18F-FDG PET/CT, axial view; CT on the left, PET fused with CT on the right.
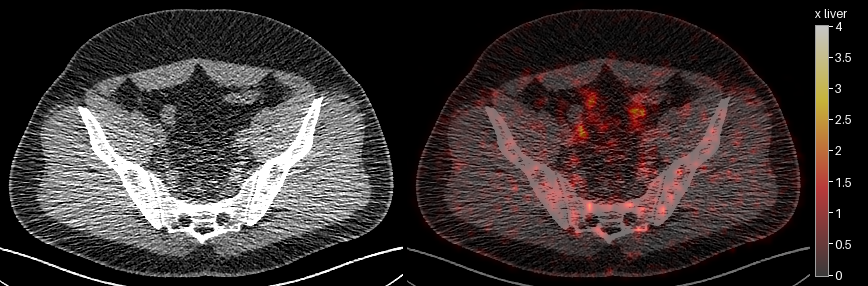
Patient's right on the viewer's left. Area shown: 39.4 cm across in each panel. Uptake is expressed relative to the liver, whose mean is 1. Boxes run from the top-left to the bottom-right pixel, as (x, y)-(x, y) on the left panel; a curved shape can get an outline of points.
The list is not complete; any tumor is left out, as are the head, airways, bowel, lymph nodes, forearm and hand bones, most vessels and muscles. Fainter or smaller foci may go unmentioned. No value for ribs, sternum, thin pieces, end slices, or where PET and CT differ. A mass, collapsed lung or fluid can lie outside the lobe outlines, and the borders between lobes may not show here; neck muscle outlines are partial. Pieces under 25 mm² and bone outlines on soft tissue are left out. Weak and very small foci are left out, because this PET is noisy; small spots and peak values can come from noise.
Pelvic level.
On this slice:
- Left iliac artery: (239, 126)-(246, 132)
- Right iliac artery: (153, 123)-(161, 131)
- Left iliac vein: (236, 133)-(248, 148)
- Right iliac vein: (156, 132)-(166, 146)
- Left deep back muscles: (218, 235)-(234, 248)
- Right deep back muscles: (175, 232)-(194, 245)
- Left gluteus maximus: outline (359, 180) (366, 186) (365, 200) (349, 213) (264, 245) (249, 246) (245, 242) (245, 238) (258, 227) (287, 210) (328, 200); mean uptake 0.2 times the liver's
- Right gluteus maximus: outline (45, 190) (68, 200) (92, 201) (148, 224) (168, 241) (169, 251) (159, 253) (65, 222) (50, 213) (42, 202); mean uptake 0.2 times the liver's
- Left gluteus medius: (289, 107)-(360, 199); mean uptake 0.2 times the liver's
- Right gluteus medius: (42, 118)-(131, 206); mean uptake 0.2 times the liver's
- Left gluteus minimus: (301, 103)-(341, 166); mean uptake 0.2 times the liver's
- Right gluteus minimus: outline (68, 110) (77, 115) (87, 143) (101, 162) (114, 172) (115, 179) (90, 168) (79, 157) (65, 125) (64, 115); mean uptake 0.2 times the liver's
- Left iliopsoas: (247, 89)-(314, 159); mean uptake 0.2 times the liver's
- Right iliopsoas: (88, 97)-(152, 162); mean uptake 0.3 times the liver's
- Left ilium: outline (321, 95) (323, 99) (312, 133) (311, 148) (288, 170) (263, 216) (249, 225) (247, 218) (259, 169) (292, 143) (312, 111) (315, 98); mean uptake 0.6 times the liver's
- Right ilium: outline (78, 106) (86, 107) (92, 113) (107, 142) (122, 157) (148, 173) (160, 225) (152, 225) (145, 219) (118, 173) (93, 151); mean uptake 0.5 times the liver's
- Sacrum: (150, 173)-(257, 242); mean uptake 0.6 times the liver's